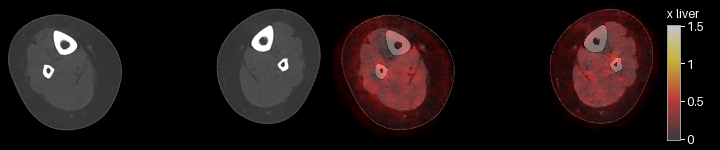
FDG PET/CT, axial view (bone window); left: CT; right: fused PET/CT.
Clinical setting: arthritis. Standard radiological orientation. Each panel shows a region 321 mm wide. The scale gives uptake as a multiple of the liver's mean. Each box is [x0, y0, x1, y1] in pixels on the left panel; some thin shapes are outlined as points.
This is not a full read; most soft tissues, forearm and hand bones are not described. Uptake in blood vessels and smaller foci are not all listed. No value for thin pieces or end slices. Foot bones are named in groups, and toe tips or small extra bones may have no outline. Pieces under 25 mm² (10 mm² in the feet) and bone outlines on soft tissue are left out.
Lower legs.
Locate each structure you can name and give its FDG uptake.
[{"structure": "left fibula", "location": "[279, 58, 288, 71]"}, {"structure": "right fibula", "location": "[42, 64, 53, 78]"}, {"structure": "left tibia", "location": "[251, 24, 275, 52]", "uptake": "mean uptake 0.1 times the liver's"}, {"structure": "right tibia", "location": "[53, 30, 76, 55]", "uptake": "mean uptake 0.2 times the liver's"}]